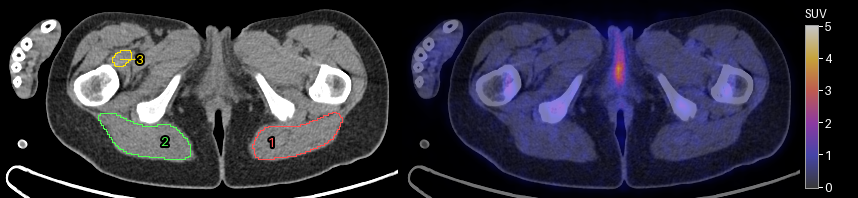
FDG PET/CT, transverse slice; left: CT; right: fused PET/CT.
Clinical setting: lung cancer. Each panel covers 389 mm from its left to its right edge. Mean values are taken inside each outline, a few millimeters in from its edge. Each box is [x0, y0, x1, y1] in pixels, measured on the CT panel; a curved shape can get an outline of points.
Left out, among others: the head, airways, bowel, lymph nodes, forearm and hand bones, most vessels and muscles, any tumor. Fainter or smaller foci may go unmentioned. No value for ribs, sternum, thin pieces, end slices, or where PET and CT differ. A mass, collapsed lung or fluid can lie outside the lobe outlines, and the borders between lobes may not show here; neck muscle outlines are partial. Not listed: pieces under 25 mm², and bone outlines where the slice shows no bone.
Pelvic level.
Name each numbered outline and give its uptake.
1: left gluteus maximus, SUVmean about 0.5
2: right gluteus maximus, SUVmean about 0.5
3: right iliopsoas
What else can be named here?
Left inferior pubic (ischiopubic) ramus and ischium: outline 256,74 260,74 279,97 294,105 291,116 286,119 276,116 256,81; SUVmean about 0.9
Right inferior pubic (ischiopubic) ramus and ischium: outline 176,76 177,85 160,118 154,122 141,121 136,110 139,103 154,100; SUVmean about 1.1
Left femur: [309, 65, 350, 103]; SUVmean about 0.7
Right femur: [74, 65, 119, 105]; SUVmean about 0.7